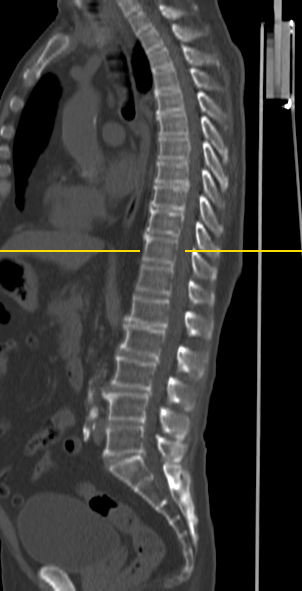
The yellow line on this side view shows where the following axial slice lies.
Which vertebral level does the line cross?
The line runs through the body of T11.
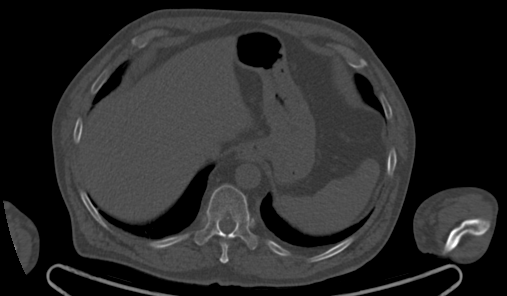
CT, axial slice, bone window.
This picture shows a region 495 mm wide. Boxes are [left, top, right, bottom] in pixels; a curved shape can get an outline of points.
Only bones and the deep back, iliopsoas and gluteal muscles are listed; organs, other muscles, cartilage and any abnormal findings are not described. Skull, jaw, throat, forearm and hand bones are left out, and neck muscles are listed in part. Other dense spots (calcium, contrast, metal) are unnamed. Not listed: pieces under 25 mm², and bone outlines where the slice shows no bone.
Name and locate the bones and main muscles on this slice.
| Structure | Location |
|---|---|
| part of T10 | [220, 243, 228, 262] |
| T11 vertebra | [194, 185, 256, 248] |
| left 8th rib | [380, 92, 391, 118] |
| left 9th rib | [388, 148, 396, 173] |
| left 10th rib | [311, 237, 353, 261] |
| left 11th rib | [266, 241, 290, 255] |
| right 8th rib | [92, 69, 108, 91] |
| right 9th rib | [74, 117, 82, 142] |
| right 10th rib | [80, 191, 106, 227] |
| right 11th rib | [149, 234, 188, 247] |
| left humerus | [443, 218, 489, 252] |
| left deep back muscles | [231, 243, 288, 275] |
| right deep back muscles | [152, 242, 219, 265] |